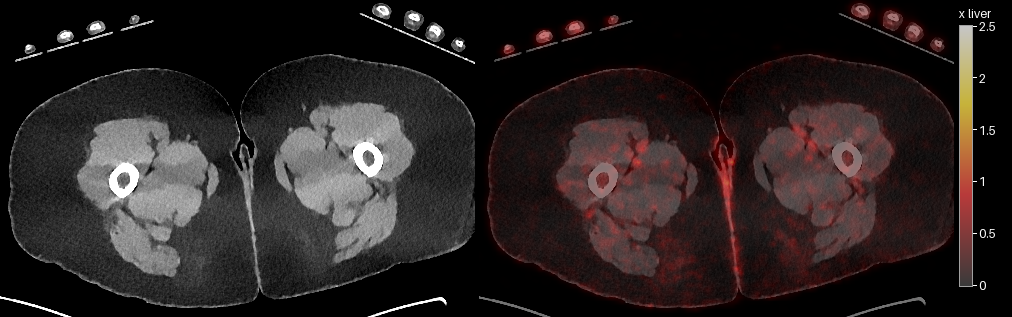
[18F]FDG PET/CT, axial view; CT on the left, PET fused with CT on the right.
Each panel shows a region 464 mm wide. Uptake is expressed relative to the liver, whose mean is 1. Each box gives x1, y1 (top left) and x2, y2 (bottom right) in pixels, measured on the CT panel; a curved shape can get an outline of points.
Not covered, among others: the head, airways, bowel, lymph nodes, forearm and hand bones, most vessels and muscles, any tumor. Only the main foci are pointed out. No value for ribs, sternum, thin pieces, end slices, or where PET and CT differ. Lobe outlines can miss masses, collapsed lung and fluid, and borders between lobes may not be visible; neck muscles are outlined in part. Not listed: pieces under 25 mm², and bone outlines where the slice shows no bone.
Upper thighs.
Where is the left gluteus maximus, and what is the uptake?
At x1=341 y1=195 x2=393 y2=254; about 0.2 x liver.
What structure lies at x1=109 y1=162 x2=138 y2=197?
Right femur, about 0.3 x liver.
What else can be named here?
Right gluteus maximus: x1=107 y1=216 x2=176 y2=272; about 0.2 x liver
Left femur: x1=353 y1=140 x2=384 y2=176; about 0.3 x liver